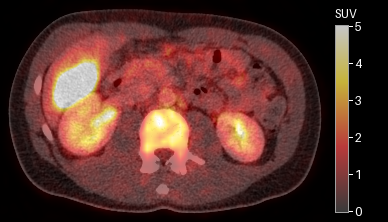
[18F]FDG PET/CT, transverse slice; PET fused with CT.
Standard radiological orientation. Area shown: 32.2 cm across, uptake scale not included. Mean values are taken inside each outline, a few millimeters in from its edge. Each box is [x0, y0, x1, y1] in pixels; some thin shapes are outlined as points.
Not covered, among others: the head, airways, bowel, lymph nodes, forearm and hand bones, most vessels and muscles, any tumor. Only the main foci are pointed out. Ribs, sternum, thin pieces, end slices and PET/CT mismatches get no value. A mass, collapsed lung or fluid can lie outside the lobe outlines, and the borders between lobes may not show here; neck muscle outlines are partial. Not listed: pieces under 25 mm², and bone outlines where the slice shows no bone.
Abdominal level.
| Structure | Location | Uptake |
|---|---|---|
| left kidney | [216, 113, 263, 162] | SUVmean 2.5 |
| right kidney | [58, 93, 117, 154] | SUVmean 2.9 |
| liver | outline 92,35 117,35 126,39 109,56 106,71 99,80 96,80 96,66 92,61 80,62 57,77 52,96 62,109 52,126 43,108 47,70 66,47 | SUVmean 1.6 |
| pancreas | [126, 56, 168, 82] | SUVmean 1.8 |
| aorta | [158, 87, 175, 105] | SUVmean 1.9 |
| inferior vena cava | [127, 81, 154, 100] | SUVmean 1.5 |
| left deep back muscles | [172, 164, 246, 202] | SUVmean 0.6 |
| right deep back muscles | [75, 163, 157, 202] | SUVmean 0.7 |
| left psoas | [189, 112, 220, 157] | SUVmean 0.8 |
| right psoas | [110, 113, 139, 152] | SUVmean 0.8 |
| vertebrae (parts of two levels) | [140, 110, 203, 174] and [149, 163, 157, 171] and [172, 164, 177, 171] and [156, 186, 168, 191] | SUVmean 3.4 |
| right ribs | [35, 75, 40, 92] and [43, 124, 51, 139] | - |
Increased uptake in or close to the left kidney lies at [237, 123, 244, 137]; peak SUV 4.8 in this picture. On PET there is increased uptake at [93, 110, 114, 127], in or next to the right kidney (peak above SUV 5, the top of the scale).
Further areas of uptake in the abdomen or pelvis: [53, 62, 96, 108]; peak above SUV 5, the top of the scale.